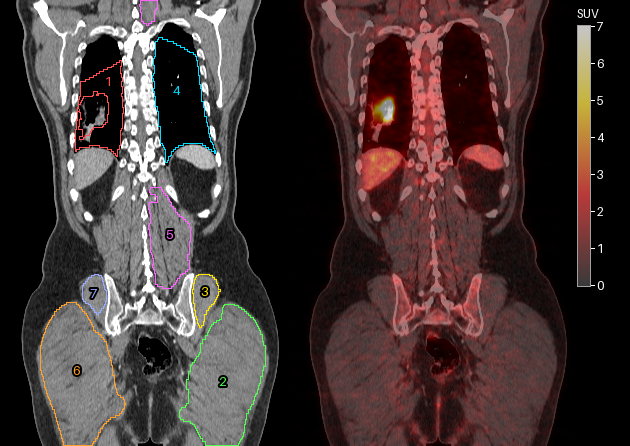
18F-FDG PET/CT, coronal slice; CT on the left, PET fused with CT on the right.
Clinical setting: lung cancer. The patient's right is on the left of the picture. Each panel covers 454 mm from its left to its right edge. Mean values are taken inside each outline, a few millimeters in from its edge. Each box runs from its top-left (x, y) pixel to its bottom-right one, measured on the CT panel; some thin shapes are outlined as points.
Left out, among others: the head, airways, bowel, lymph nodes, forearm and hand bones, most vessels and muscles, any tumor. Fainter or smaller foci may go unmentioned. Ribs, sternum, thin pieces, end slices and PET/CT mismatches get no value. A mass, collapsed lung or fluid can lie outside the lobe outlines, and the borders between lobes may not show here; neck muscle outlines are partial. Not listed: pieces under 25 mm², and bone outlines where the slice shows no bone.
The plane lies in the back part of the trunk.
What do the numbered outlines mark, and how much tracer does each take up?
1: right lower lobe, SUVmean about 0.9, well below the liver
2: left gluteus maximus, SUVmean about 0.5
3: left gluteus medius, SUVmean about 0.6
4: left lower lobe, SUVmean about 0.7, well below the liver
5: left deep back muscles, SUVmean about 0.8
6: right gluteus maximus, SUVmean about 0.6
7: right gluteus medius, SUVmean about 0.6
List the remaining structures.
Liver: (74, 148) to (112, 190); SUVmean about 2.9
Left upper lobe: (158, 22) to (195, 53); SUVmean about 0.7, well below the liver
Right upper lobe: (80, 36) to (120, 80); SUVmean about 0.7, well below the liver
Spleen: (176, 144) to (214, 170); SUVmean about 2.3, below the liver
Right deep back muscles: (96, 187) to (142, 291) and (113, 0) to (131, 29) and (123, 176) to (128, 185); SUVmean about 0.8
Left ilium: (176, 274) to (194, 336); SUVmean about 1.5
Right ilium: (104, 274) to (122, 334); SUVmean about 1.4
Sacrum: (116, 294) to (182, 333); SUVmean about 1.3
Left scapula: outline (218, 7) (223, 7) (224, 9) (223, 16) (218, 22) (217, 26) (218, 36) (220, 39) (220, 63) (218, 67) (218, 74) (221, 82) (220, 108) (216, 104) (220, 89) (218, 78) (218, 41) (213, 24) (205, 18) (196, 16) (197, 9) (200, 9) (205, 15) (212, 15); SUVmean about 1.0
Right scapula: outline (38, 0) (45, 2) (48, 18) (55, 29) (61, 34) (67, 30) (62, 49) (61, 67) (65, 86) (64, 102) (62, 102) (60, 93) (62, 37) (41, 20) (34, 6) and (69, 21) to (84, 35); SUVmean about 0.9
Vertebrae (parts of 18 levels): (133, 0) to (136, 3) and (131, 7) to (138, 18) and (131, 21) to (142, 31) and (126, 26) to (154, 42) and (116, 28) to (126, 36) and (125, 43) to (133, 55) and (140, 43) to (147, 53) and (127, 60) to (131, 70) and (141, 62) to (146, 74) and (139, 75) to (148, 91) and (127, 77) to (136, 91) and (129, 92) to (150, 108) and (130, 109) to (137, 121) and (141, 109) to (152, 121) and (131, 126) to (136, 134) and (146, 126) to (152, 134) and (144, 139) to (154, 160) and (127, 141) to (138, 160) and (136, 156) to (151, 181) and (127, 163) to (134, 171) and (150, 163) to (157, 171) and (152, 178) to (154, 186) and (132, 180) to (135, 186) and (140, 187) to (146, 200) and (131, 195) to (134, 200) and (141, 204) to (146, 218) and (141, 225) to (145, 241) and (143, 244) to (148, 261) and (144, 262) to (151, 278) and (143, 281) to (154, 291); SUVmean about 1.7
Right ribs: (89, 26) to (114, 35) and (118, 41) to (122, 48) and (78, 43) to (84, 51) and (122, 56) to (126, 65) and (74, 58) to (81, 68) and (123, 69) to (127, 83) and (72, 75) to (78, 87) and (124, 88) to (128, 100) and (71, 94) to (76, 106) and (125, 103) to (129, 115) and (70, 112) to (75, 125) and (124, 120) to (129, 130) and (69, 133) to (73, 147) and (121, 139) to (127, 147) and (120, 159) to (125, 166) and (68, 161) to (72, 175) and (113, 187) to (122, 198) and (70, 189) to (76, 200) and (83, 212) to (91, 220)
Left ribs: (171, 19) to (189, 27) and (157, 22) to (164, 31) and (192, 34) to (200, 42) and (149, 41) to (154, 50) and (197, 51) to (204, 59) and (147, 54) to (151, 66) and (200, 66) to (206, 78) and (147, 69) to (151, 83) and (202, 82) to (207, 95) and (149, 86) to (152, 95) and (151, 101) to (155, 113) and (205, 101) to (209, 115) and (152, 120) to (157, 130) and (209, 126) to (215, 140) and (154, 137) to (159, 147) and (216, 154) to (220, 166) and (158, 157) to (164, 164) and (215, 186) to (220, 196) and (166, 186) to (175, 198) and (199, 210) to (208, 216)
Focal uptake in the right lung field, in or next to the right lower lobe, at (85, 97) to (106, 121): peak over SUV 7, where the scale ends.